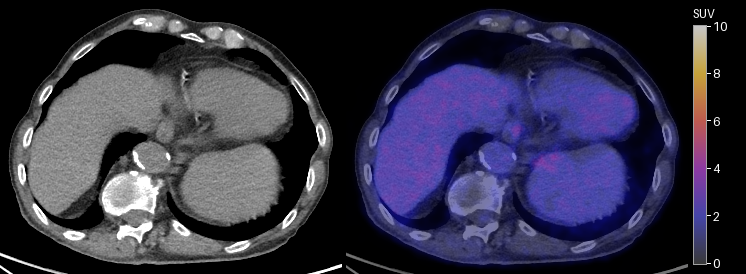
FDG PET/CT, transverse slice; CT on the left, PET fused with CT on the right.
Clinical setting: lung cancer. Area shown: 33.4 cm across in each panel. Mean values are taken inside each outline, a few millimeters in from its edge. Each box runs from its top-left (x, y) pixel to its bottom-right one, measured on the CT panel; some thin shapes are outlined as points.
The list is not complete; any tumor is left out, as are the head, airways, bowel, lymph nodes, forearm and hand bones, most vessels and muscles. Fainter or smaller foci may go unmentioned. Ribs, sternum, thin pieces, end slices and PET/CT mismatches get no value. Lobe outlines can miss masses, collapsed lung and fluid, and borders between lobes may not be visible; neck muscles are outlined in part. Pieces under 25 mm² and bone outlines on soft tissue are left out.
Lower chest and upper abdomen.
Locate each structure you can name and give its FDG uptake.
Outlined structures:
Liver: (28, 64) to (164, 213); SUVmean about 2.4
Left lower lobe: outline (271, 143) (277, 143) (285, 154) (307, 166) (300, 194) (280, 222) (246, 239) (216, 239) (191, 230) (171, 211) (168, 197) (182, 214) (211, 226) (233, 226) (263, 217) (284, 193) (284, 166) (270, 148); SUVmean about 1.0, below the liver
Right lower lobe: outline (122, 134) (141, 134) (144, 137) (119, 154) (104, 177) (108, 150) and (50, 203) to (103, 228) and (41, 75) to (75, 120)
Right middle lobe: (67, 30) to (180, 77); SUVmean about 0.3, well below the liver
Left upper lobe: (278, 87) to (317, 165) and outline (241, 49) (260, 52) (280, 70) (286, 82) (279, 80) (255, 60) (234, 51); SUVmean about 0.5, well below the liver
Spleen: (181, 144) to (277, 220); SUVmean about 2.1, similar to the liver
Myocardium: (213, 85) to (289, 141); SUVmean about 2.0, below the liver
Right atrium: (169, 94) to (181, 109)
Left ventricle: (241, 95) to (280, 125); SUVmean about 2.3, similar to the liver
Right ventricle: (183, 66) to (263, 114); SUVmean about 1.7, below the liver
Aorta: (134, 141) to (169, 173); SUVmean about 2.0, below the liver
Inferior vena cava: (127, 110) to (158, 131); SUVmean about 1.9, below the liver
Left deep back muscles: (146, 231) to (211, 253); SUVmean about 0.8
Right deep back muscles: (86, 233) to (134, 254); SUVmean about 1.0
Sternum: (185, 34) to (199, 40)
Vertebrae (parts of two levels): (126, 177) to (157, 212) and (103, 177) to (122, 214) and (123, 223) to (151, 241) and (118, 226) to (126, 238); SUVmean about 1.4
Right ribs: (73, 44) to (92, 60) and (39, 87) to (51, 103) and (24, 128) to (32, 146) and (18, 164) to (24, 184) and (33, 204) to (46, 223) and (64, 231) to (84, 239)
Left ribs: (293, 80) to (309, 102) and (316, 125) to (325, 146) and (306, 170) to (313, 190) and (282, 211) to (295, 228) and (173, 221) to (189, 235) and (225, 241) to (249, 252)